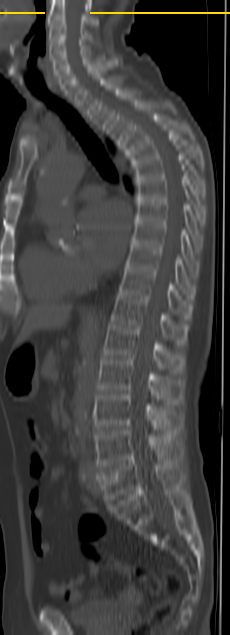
Sagittal CT along the spine; the yellow line, broken over the vertebra, marks the level of the next picture.
The line crosses the C2 vertebral body.
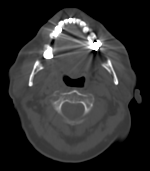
Transverse CT slice, bone window.
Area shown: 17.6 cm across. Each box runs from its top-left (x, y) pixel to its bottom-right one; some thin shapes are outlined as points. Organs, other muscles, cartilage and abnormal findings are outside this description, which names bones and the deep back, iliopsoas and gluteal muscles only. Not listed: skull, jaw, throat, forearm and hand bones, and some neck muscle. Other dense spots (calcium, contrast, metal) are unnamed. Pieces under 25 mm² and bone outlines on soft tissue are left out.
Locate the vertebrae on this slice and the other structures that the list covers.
Part of C1 at (67, 120) to (73, 124). The C2 vertebra is at (46, 90) to (93, 113).